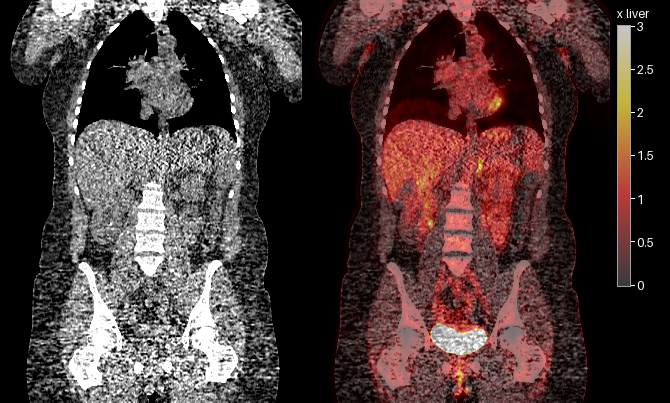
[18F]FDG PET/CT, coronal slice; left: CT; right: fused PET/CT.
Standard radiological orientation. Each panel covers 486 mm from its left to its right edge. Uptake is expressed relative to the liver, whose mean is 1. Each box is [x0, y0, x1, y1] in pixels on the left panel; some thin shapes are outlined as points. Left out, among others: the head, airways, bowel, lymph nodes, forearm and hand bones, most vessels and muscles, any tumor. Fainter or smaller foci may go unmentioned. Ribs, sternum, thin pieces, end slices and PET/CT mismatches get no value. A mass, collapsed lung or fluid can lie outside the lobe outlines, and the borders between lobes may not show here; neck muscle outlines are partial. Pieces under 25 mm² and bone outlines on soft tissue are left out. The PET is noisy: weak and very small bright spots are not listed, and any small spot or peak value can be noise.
The plane lies in the middle of the trunk.
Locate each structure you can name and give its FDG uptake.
On this slice:
- Left adrenal: [170, 163, 174, 173]
- Bladder: [132, 337, 171, 351]; peak above the display maximum of 3 x liver
- Right kidney: [90, 192, 128, 245]; about 0.7 x liver
- Liver: [73, 122, 140, 210] and [143, 135, 155, 160]; mean uptake on this slice 1.1 times the whole liver's mean
- Lower lobe of the left lung: [168, 100, 234, 140]; about 0.2 x liver
- Lower lobe of the right lung: [74, 95, 138, 140] and [145, 117, 156, 135]; about 0.5 x liver
- Middle lobe of the right lung: [81, 78, 136, 106]; about 0.2 x liver
- Upper lobe of the left lung: [167, 13, 227, 103]; about 0.3 x liver
- Upper lobe of the right lung: [86, 13, 150, 83]; about 0.2 x liver
- Pancreas: [174, 157, 210, 173]; about 1.1 x liver
- Spleen: [214, 132, 234, 188]; about 0.7 x liver
- Stomach with its contents: [170, 129, 210, 160]; about 0.8 x liver
- Heart muscle: [174, 86, 193, 115]; up to 2.1 x liver
- Left atrium: [145, 76, 178, 109]; about 0.8 x liver
- Left ventricle: [178, 97, 179, 102]
- Aorta: [153, 147, 166, 181] and [160, 38, 175, 50]; about 0.8 x liver
- Left iliac vein: outline 159,267 165,268 168,279 175,287 175,292 181,300 180,313 176,310 174,297 157,276 157,268; about 0.8 x liver
- Right iliac vein: [128, 267, 136, 294]
- IVC: [134, 130, 149, 178] and [137, 107, 152, 122]; about 0.9 x liver
- Pulmonary artery: [131, 63, 160, 77] and [166, 54, 178, 66]; about 0.8 x liver
- Left gluteus medius: [212, 268, 241, 340]; about 0.3 x liver
- Right gluteus medius: [60, 271, 87, 354]; about 0.3 x liver
- Left gluteus minimus: outline 211,297 214,300 217,313 220,315 222,323 224,324 226,340 223,340 221,330 214,320 211,310; about 0.3 x liver
- Right gluteus minimus: outline 89,297 91,297 93,303 93,313 79,346 75,348; about 0.3 x liver
- Left iliopsoas muscle: [164, 201, 203, 307]; about 0.3 x liver
- Right iliopsoas muscle: [94, 207, 136, 310]; about 0.3 x liver
- Left iliac bone and acetabulum: outline 212,261 220,261 221,264 214,271 208,292 208,310 213,327 211,330 205,327 194,330 189,334 187,348 184,348 182,337 191,311 203,289 206,270; about 0.5 x liver
- Left pubis: [161, 361, 171, 371]
- Right iliac bone and acetabulum: outline 81,262 91,268 96,288 114,319 122,341 119,349 117,348 117,341 107,333 91,332 89,329 93,318 94,303 87,277 79,269; about 0.6 x liver
- Right pubis: [134, 362, 142, 373]
- Left femur: [192, 327, 236, 383]; about 0.5 x liver
- Right femur: [68, 330, 112, 389]; about 0.5 x liver
- Left humerus: [240, 0, 258, 17]; about 0.5 x liver
- Right humerus: [51, 0, 73, 17]; about 0.5 x liver
- Left scapula: [219, 0, 246, 24]; about 0.5 x liver
- Right scapula: [68, 0, 94, 18]; about 0.5 x liver
- Vertebrae (parts of 7 levels): [140, 0, 165, 6] and [148, 9, 161, 20] and [147, 183, 157, 187] and [139, 191, 163, 209] and [136, 212, 164, 229] and [134, 234, 163, 251] and [135, 256, 161, 275]; about 0.9 x liver
- Right ribs: [143, 7, 145, 11] and [109, 23, 118, 31] and [98, 41, 102, 49] and [87, 60, 90, 68] and [82, 82, 84, 88] and [78, 97, 81, 103] and [75, 107, 79, 115] and [73, 119, 77, 128] and [71, 135, 74, 143] and [69, 157, 72, 163] and [74, 186, 78, 194]
- Left ribs: [165, 7, 166, 11] and [192, 21, 200, 28] and [208, 38, 212, 44] and [219, 56, 222, 62] and [225, 75, 227, 81] and [230, 94, 233, 102] and [231, 107, 234, 112] and [234, 120, 237, 128] and [236, 138, 238, 146] and [236, 161, 238, 169] and [230, 191, 232, 197]
On PET there is increased uptake at [122, 324, 178, 354], in or next to the bladder (peak above the display maximum of 3 x liver). On PET there is increased uptake at [120, 220, 123, 226], in or next to the right kidney (peak above the display maximum of 3 x liver). The bladder's area of uptake on PET is larger than its outline on the CT.
Focal uptake over the left adrenal, at [170, 160, 172, 169]: up to 2.4 x liver. There is a focus of increased uptake in the region below the hip bones, near the midline (up to 2.2 x liver), at [150, 374, 152, 383].